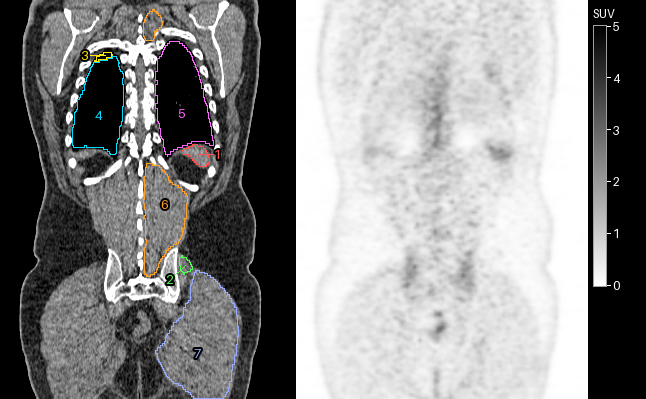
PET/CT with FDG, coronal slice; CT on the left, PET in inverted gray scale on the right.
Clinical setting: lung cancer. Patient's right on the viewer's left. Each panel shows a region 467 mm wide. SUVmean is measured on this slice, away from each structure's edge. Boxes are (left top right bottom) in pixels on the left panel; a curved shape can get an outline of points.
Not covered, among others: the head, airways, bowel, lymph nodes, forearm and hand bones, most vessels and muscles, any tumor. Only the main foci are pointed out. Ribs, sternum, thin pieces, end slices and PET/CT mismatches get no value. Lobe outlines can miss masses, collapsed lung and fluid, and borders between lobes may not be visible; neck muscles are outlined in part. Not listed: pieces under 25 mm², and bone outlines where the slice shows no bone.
The plane lies in the back part of the trunk.
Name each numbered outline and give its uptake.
1: spleen, mean SUV 1.5
2: left gluteus medius
3: upper lobe of the right lung
4: lower lobe of the right lung, mean SUV 0.7
5: lower lobe of the left lung, mean SUV 0.6
6: left paraspinal muscles, mean SUV 0.7
7: left gluteus maximus, mean SUV 0.6
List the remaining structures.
Liver: (77 150 93 156)
Right paraspinal muscles: (89 163 137 276) and (117 13 137 42); mean SUV 0.7
Right gluteus maximus: (44 264 123 398); mean SUV 0.6
Left iliac bone: (160 247 178 302); mean SUV 1.6
Right iliac bone: (104 249 121 299); mean SUV 1.7
Sacrum: (112 272 167 302); mean SUV 1.0
Left scapula: outline 224,0 227,4 226,8 214,28 214,38 220,52 222,66 223,96 221,96 221,67 218,51 213,44 212,32 208,27 207,29 207,26 214,23 219,4 and (192 17 205 29)
Right scapula: outline 64,9 68,9 70,21 76,30 79,32 80,30 80,33 77,33 74,37 73,44 64,60 60,87 57,93 60,69 72,38 71,28 66,20 and (82 21 95 33)
Vertebrae (parts of 16 levels): (138 15 142 21) and (138 26 140 33) and (137 36 143 44) and (122 41 156 57) and (129 56 136 65) and (144 56 148 65) and (132 73 134 81) and (145 73 148 85) and (130 88 135 102) and (143 88 150 102) and (130 103 137 115) and (143 103 150 117) and (144 118 149 128) and (130 120 134 128) and (127 133 138 156) and (143 135 151 154) and (124 157 129 164) and (150 157 154 164) and (138 161 142 175) and (138 182 142 198) and (136 200 140 213) and (137 219 140 229) and (139 238 142 243) and (138 253 142 258); mean SUV 1.2
Right ribs: (87 39 121 53) and (120 54 127 63) and (80 62 89 70) and (125 67 130 78) and (76 77 83 87) and (126 82 130 93) and (70 94 76 106) and (126 97 129 108) and (66 112 71 123) and (126 114 129 123) and (122 131 128 143) and (65 137 70 145) and (69 157 75 166) and outline 119,159 120,164 118,168 112,171 109,175 100,177 95,183 84,183 85,178 104,176 113,163
Left ribs: (162 28 194 42) and (156 41 164 50) and (192 49 201 59) and (151 54 155 63) and (200 66 206 78) and (149 69 153 78) and (204 84 210 95) and (149 84 153 93) and (150 99 153 108) and (209 101 215 113) and (151 114 153 123) and (212 122 217 132) and (152 133 159 141) and (214 144 218 156) and (158 155 167 168) and (208 167 214 175) and (179 182 197 190)